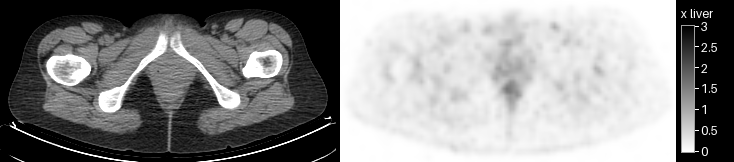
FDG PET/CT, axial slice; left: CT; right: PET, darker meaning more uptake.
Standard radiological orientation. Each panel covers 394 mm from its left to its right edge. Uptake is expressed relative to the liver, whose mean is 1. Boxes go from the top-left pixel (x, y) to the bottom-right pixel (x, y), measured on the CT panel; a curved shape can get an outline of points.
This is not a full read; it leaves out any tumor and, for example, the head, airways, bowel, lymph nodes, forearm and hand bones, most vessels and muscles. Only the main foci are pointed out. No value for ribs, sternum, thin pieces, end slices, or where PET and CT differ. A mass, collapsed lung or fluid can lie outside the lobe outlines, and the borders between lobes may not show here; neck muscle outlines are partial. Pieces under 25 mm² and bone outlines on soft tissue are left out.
Pelvis.
Left gluteus maximus, (200, 84) to (289, 133), mean uptake 0.3 times the liver's. The right gluteus maximus is at (46, 87) to (139, 131), mean uptake 0.3 times the liver's. The left iliopsoas is at (238, 45) to (250, 56). Right iliopsoas, (80, 43) to (97, 58), mean uptake 0.4 times the liver's. Left ischium and pubic bone, outline (176, 34) (184, 49) (218, 84) (238, 95) (239, 102) (235, 107) (222, 106) (202, 74) (171, 47) (171, 38), mean uptake 0.5 times the liver's. The right ischium and pubic bone are at outline (161, 33) (167, 40) (164, 51) (130, 80) (119, 107) (112, 112) (104, 111) (99, 105) (100, 94) (123, 85) (154, 48), mean uptake 0.5 times the liver's. The left femur is at (243, 50) to (282, 77), mean uptake 0.4 times the liver's. Right femur, (47, 54) to (89, 85), mean uptake 0.4 times the liver's.